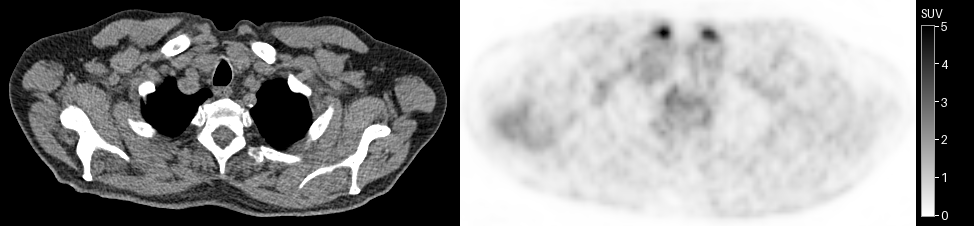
FDG PET/CT, axial view; CT on the left, PET in inverted gray scale on the right.
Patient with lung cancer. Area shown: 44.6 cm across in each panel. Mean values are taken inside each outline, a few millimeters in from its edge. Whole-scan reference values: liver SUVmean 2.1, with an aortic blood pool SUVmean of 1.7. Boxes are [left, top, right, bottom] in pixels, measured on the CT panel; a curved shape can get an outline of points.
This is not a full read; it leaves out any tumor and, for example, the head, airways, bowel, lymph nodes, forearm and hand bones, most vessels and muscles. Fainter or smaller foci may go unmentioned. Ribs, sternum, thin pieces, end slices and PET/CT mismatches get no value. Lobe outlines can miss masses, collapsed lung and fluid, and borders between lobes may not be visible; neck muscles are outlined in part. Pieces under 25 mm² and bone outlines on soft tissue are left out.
The slice passes through the thoracic inlet.
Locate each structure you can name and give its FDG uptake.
Upper lobe of the left lung, [251, 80, 309, 145], mean SUV 0.5, well below the liver. Upper lobe of the right lung, [142, 78, 209, 134], mean SUV 0.5, well below the liver. Left lobe of the thyroid [231, 44, 249, 72]: mean SUV 1.3, below the liver. Right lobe of the thyroid: [227, 46, 230, 61]. Left paraspinal muscles [228, 152, 261, 180]: mean SUV 0.7. Right paraspinal muscles [179, 144, 215, 176]: mean SUV 0.7. Left clavicle [251, 42, 276, 62]: mean SUV 1.1. The right clavicle is at [161, 34, 191, 55], mean SUV 1.0. Left scapula outline 373,124 386,126 389,133 369,143 356,173 358,192 350,192 352,173 342,165 306,180 316,170 340,163 354,153 365,129: mean SUV 0.8. Right scapula outline 70,106 82,110 100,136 121,150 128,160 110,150 97,148 90,158 91,178 85,179 84,166 77,153 79,134 66,127 60,118: mean SUV 1.2. The vertebrae (parts of three levels) are at [204, 98, 243, 114] and outline 211,118 236,118 243,132 237,134 220,123 210,133 221,149 235,138 241,137 244,141 242,147 226,158 222,171 216,156 197,138 and [248, 148, 263, 160], mean SUV 1.3. The right ribs are at [139, 84, 153, 96] and [192, 109, 204, 124] and [130, 121, 153, 136]. The left ribs are at [288, 77, 310, 96] and [308, 109, 332, 140] and [244, 113, 250, 126] and [260, 147, 298, 160].
There is a focus of increased uptake in the lower neck or upper chest, right of the midline (peak above the display maximum of SUV 5), at [196, 27, 209, 38]. There is a focus of increased uptake in the lower neck or upper chest, left of the midline, next to the left clavicle (SUV up to 4.1 here), at [243, 30, 255, 39].